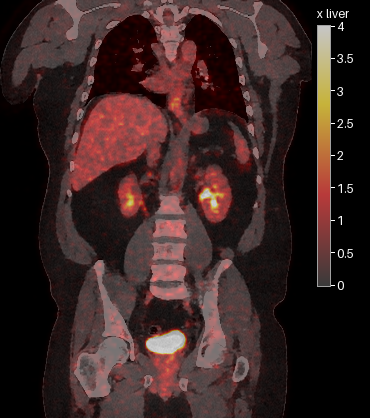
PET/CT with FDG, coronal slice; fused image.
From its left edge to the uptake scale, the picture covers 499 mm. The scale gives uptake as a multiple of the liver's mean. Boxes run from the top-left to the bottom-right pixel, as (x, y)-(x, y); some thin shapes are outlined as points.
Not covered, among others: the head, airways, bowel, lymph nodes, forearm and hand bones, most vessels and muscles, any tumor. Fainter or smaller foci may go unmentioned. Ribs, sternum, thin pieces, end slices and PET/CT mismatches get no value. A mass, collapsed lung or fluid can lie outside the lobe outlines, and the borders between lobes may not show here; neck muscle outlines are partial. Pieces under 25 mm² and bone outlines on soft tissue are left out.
The plane lies in the middle of the trunk.
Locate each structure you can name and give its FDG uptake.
| Structure | Location | Uptake |
|---|---|---|
| left adrenal | (191, 154)-(195, 160) | - |
| bladder | (147, 335)-(181, 349) | peak above the display maximum of 4 x liver |
| left kidney | (201, 164)-(230, 221) and (197, 169)-(203, 174) | about 1.5 x liver |
| right kidney | (118, 174)-(141, 216) | about 1.4 x liver |
| liver | (72, 93)-(167, 189) | here 1.0 times the whole liver's mean |
| lower lobe of the left lung | (194, 66)-(247, 119) | about 0.3 x liver |
| lower lobe of the right lung | outline (133, 71) (143, 71) (145, 73) (144, 77) (139, 80) (140, 83) (149, 93) (163, 94) (165, 98) (164, 105) (154, 102) (153, 99) (142, 92) (126, 92) (125, 90) (115, 89) (91, 95) (87, 99) (93, 80) (130, 74) | about 0.3 x liver |
| middle lobe of the right lung | (94, 65)-(132, 79) | - |
| upper lobe of the left lung | (185, 14)-(237, 77) | about 0.3 x liver |
| upper lobe of the right lung | (94, 14)-(155, 73) | about 0.3 x liver |
| spleen | (230, 123)-(249, 162) | about 0.8 x liver |
| stomach with its contents | (187, 115)-(209, 133) | about 0.5 x liver |
| left atrium | (155, 79)-(168, 87) | - |
| aorta | (170, 145)-(185, 184) and (182, 40)-(195, 69) | about 0.8 x liver |
| IVC | (146, 146)-(159, 167) and (157, 108)-(165, 122) and (149, 129)-(154, 137) | - |
| portal or splenic vein | (201, 148)-(207, 152) | - |
| pulmonary artery | (202, 68)-(205, 72) | - |
| left paraspinal muscles | (175, 0)-(184, 4) | - |
| right paraspinal muscles | (151, 0)-(156, 3) | - |
| left gluteus maximus | (249, 330)-(258, 363) and (236, 398)-(248, 417) | about 0.2 x liver |
| left gluteus medius | (219, 268)-(254, 354) | about 0.2 x liver |
| right gluteus medius | (72, 270)-(95, 356) | about 0.2 x liver |
| left gluteus minimus | (223, 323)-(234, 348) | - |
| right gluteus minimus | (84, 297)-(103, 352) | about 0.2 x liver |
| left psoas muscle | (185, 204)-(209, 274) | about 0.2 x liver |
| left iliopsoas muscle | (204, 270)-(212, 282) | - |
| right iliopsoas muscle | (104, 219)-(153, 316) | about 0.2 x liver |
| left iliac bone and acetabulum | outline (225, 258) (230, 259) (231, 263) (221, 274) (217, 288) (217, 311) (221, 331) (223, 332) (224, 346) (221, 348) (210, 347) (205, 352) (211, 366) (197, 366) (197, 352) (205, 329) (204, 298) (208, 292) (212, 291) (215, 274) | about 0.5 x liver |
| left ischiopubic ramus | (178, 377)-(187, 389) | - |
| right iliac bone and acetabulum | outline (97, 260) (101, 260) (102, 263) (102, 281) (106, 294) (111, 302) (114, 303) (132, 339) (132, 354) (134, 355) (132, 358) (130, 358) (128, 350) (122, 343) (116, 339) (105, 339) (102, 334) (105, 329) (104, 310) (93, 269) (93, 264) | about 0.5 x liver |
| right ischiopubic ramus | (144, 374)-(151, 386) | - |
| sacrum | (149, 284)-(186, 298) | about 0.8 x liver |
| left femur | (204, 344)-(225, 363) and (232, 355)-(248, 381) | about 0.1 x liver |
| right femur | (75, 337)-(128, 397) | about 0.2 x liver |
| left scapula | outline (255, 1) (261, 1) (262, 3) (260, 6) (260, 8) (257, 11) (257, 13) (256, 14) (256, 17) (254, 18) (254, 20) (256, 21) (256, 27) (258, 30) (258, 34) (259, 35) (259, 38) (262, 41) (262, 42) (264, 44) (265, 44) (265, 53) (263, 54) (263, 57) (261, 57) (261, 56) (259, 54) (259, 51) (258, 50) (258, 36) (257, 35) (257, 29) (255, 28) (255, 24) (253, 23) (253, 21) (251, 19) (250, 19) (250, 18) (248, 17) (247, 15) (245, 14) (243, 14) (242, 13) (235, 12) (235, 10) (234, 9) (220, 7) (220, 5) (222, 6) (229, 6) (230, 8) (232, 8) (235, 10) (237, 10) (239, 11) (240, 13) (242, 13) (243, 14) (252, 14) (255, 12) (255, 6) (253, 5) (253, 4) (255, 3) | about 0.3 x liver |
| right scapula | outline (56, 0) (75, 0) (77, 8) (88, 10) (82, 13) (78, 19) (75, 38) (67, 38) (66, 30) (72, 24) (72, 18) (60, 3) (55, 2) and (100, 4)-(117, 7) and (90, 6)-(98, 9) | about 0.3 x liver |
| vertebrae (parts of 10 levels) | (160, 0)-(165, 2) and (169, 0)-(172, 2) and (143, 0)-(151, 5) and (170, 4)-(178, 13) and (155, 5)-(163, 13) and (174, 6)-(187, 19) and (154, 13)-(165, 25) and (161, 26)-(179, 40) and (164, 41)-(177, 54) and (166, 55)-(173, 58) and (156, 195)-(182, 212) and (152, 219)-(186, 237) and (152, 242)-(184, 259) and (149, 264)-(184, 281) | about 0.7 x liver |
| right ribs | (143, 11)-(148, 18) and (107, 21)-(118, 28) and (155, 26)-(159, 32) and (94, 40)-(101, 49) and (90, 58)-(95, 65) and (88, 76)-(93, 84) and (82, 91)-(87, 100) and (77, 109)-(82, 119) and (72, 133)-(76, 143) and (70, 161)-(73, 169) and (66, 189)-(70, 195) | - |
| left ribs | outline (191, 8) (207, 11) (208, 13) (213, 15) (214, 18) (217, 19) (220, 25) (207, 15) (201, 13) (190, 13) (189, 11) and (179, 24)-(184, 30) and (229, 39)-(235, 47) and (235, 58)-(241, 67) and (238, 76)-(243, 84) and (243, 91)-(248, 99) and (246, 106)-(251, 115) and (247, 124)-(252, 135) and (253, 148)-(258, 158) and (256, 175)-(260, 183) and (254, 203)-(256, 207) | - |
Increased uptake in or close to the left kidney lies at (199, 188)-(223, 212) and (213, 185)-(215, 188); brightest of these: peak above the display maximum of 4 x liver. On PET there is increased uptake at (126, 193)-(132, 205), in or next to the right kidney (up to 3.4 x liver). The bladder's area of uptake on PET is larger than its outline on the CT.